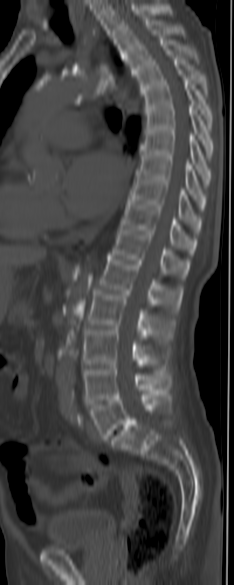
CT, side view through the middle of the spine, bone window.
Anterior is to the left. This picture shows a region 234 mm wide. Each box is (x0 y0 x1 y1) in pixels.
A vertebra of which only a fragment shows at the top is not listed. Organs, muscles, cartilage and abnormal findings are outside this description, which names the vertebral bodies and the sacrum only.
Vertebral levels from the top down:
- T1: (93 0 108 14) (only partly shown)
- T2: (104 14 123 34)
- T3: (115 30 136 54)
- T4: (126 48 150 70)
- T5: (137 65 163 86)
- T6: (145 85 171 109)
- T7: (146 110 174 129)
- T8: (144 130 174 154)
- T9: (140 155 171 179)
- T10: (130 180 167 204)
- T11: (123 205 159 231)
- T12: (113 235 150 259)
- L1: (102 260 137 290)
- L2: (89 295 125 324)
- L3: (84 330 118 364)
- L4: (84 370 118 399)
- L5: (92 400 125 435)
- Sacrum and coccyx: (110 415 200 549)